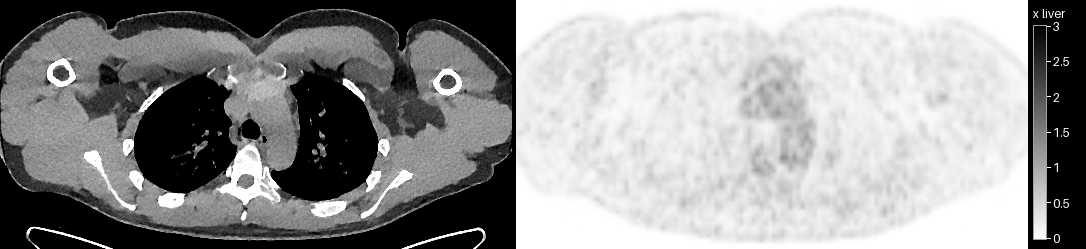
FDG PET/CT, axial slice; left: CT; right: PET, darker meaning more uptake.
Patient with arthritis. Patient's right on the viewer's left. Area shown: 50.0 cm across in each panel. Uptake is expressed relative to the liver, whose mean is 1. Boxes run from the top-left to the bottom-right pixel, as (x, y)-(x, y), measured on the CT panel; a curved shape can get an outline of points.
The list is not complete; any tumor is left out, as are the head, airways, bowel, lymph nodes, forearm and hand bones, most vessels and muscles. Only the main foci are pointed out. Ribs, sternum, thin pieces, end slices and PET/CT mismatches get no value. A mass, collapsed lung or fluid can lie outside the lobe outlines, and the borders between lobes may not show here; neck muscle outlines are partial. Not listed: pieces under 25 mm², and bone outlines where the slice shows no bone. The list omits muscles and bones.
Thoracic level.
Structures:
- Left lower lobe: (272, 171)-(344, 201); mean uptake 0.3 times the liver's
- Right lower lobe: (156, 184)-(197, 192)
- Left upper lobe: (287, 75)-(378, 192); mean uptake 0.3 times the liver's
- Right upper lobe: (133, 75)-(235, 187); mean uptake 0.3 times the liver's
- Aorta: (252, 91)-(295, 170); mean uptake 0.8 times the liver's